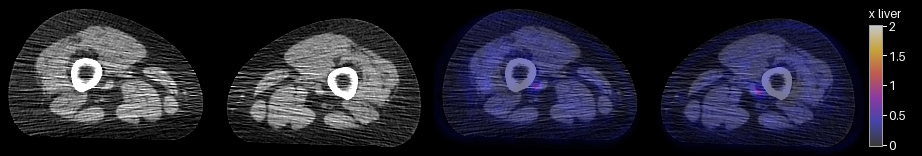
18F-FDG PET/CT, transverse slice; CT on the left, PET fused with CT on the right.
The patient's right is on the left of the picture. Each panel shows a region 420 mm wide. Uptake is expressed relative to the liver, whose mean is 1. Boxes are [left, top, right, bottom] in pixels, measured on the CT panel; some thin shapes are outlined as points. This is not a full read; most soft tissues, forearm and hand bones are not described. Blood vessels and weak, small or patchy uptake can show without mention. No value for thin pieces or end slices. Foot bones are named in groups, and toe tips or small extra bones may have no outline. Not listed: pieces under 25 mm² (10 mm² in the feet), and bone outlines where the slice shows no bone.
The slice passes through the thighs.
[{"structure": "left femur", "location": "[327, 67, 357, 99]", "uptake": "mean uptake 0.2 times the liver's"}, {"structure": "right femur", "location": "[71, 58, 101, 91]", "uptake": "mean uptake 0.2 times the liver's"}]